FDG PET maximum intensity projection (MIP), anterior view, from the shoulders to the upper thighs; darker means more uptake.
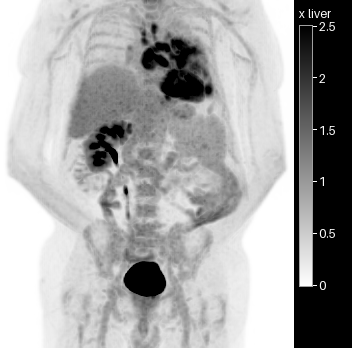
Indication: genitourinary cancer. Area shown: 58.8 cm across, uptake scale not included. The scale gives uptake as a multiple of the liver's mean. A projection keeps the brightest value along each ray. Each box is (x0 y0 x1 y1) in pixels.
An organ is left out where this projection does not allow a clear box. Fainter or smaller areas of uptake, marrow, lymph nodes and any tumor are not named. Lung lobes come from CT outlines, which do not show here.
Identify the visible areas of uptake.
The heart is at (132 53 206 109), peak above 2.5 times the liver's mean, the top of the scale. The liver is at (68 65 176 149), projected value about 1.2 x the liver's mean. Spleen, (168 108 226 168), projected value about 0.9 x the liver's mean. The right kidney is at (82 117 134 176), peak above 2.5 times the liver's mean, the top of the scale. Urinary bladder, (122 260 166 298), peak above 2.5 times the liver's mean, the top of the scale.
Increased uptake in the chest covers (139 27 213 96) (peak above 2.5 times the liver's mean, the top of the scale). A focus of increased uptake lies in the lower chest or upper abdomen, left of the midline, at (164 95 171 102); peak above 2.5 times the liver's mean, the top of the scale. There is a focus of increased uptake in the lower chest or upper abdomen, right of the midline (peak uptake 2.3 times the liver's mean), at (126 123 131 132).